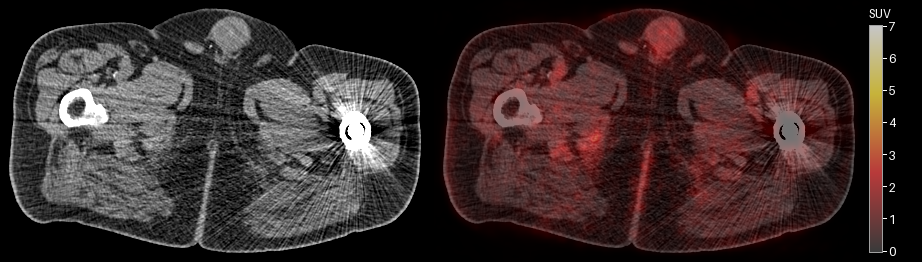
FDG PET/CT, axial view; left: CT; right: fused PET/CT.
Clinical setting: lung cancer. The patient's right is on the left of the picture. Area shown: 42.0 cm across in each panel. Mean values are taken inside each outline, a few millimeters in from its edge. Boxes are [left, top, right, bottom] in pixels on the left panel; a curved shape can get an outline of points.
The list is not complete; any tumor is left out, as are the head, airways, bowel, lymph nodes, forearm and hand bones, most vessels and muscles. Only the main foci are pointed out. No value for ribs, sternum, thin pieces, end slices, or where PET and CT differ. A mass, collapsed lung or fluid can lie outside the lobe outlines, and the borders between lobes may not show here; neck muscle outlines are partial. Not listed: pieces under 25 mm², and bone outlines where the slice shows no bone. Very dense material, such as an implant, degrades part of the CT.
Level of the upper thighs, below the pelvic bones.
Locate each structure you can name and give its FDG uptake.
On this slice:
- Left gluteus maximus: [250, 175, 356, 233]; SUVmean 0.8
- Right gluteus maximus: [53, 146, 169, 217]; SUVmean 0.7
- Left femur: [339, 109, 370, 152]; SUVmean 0.2
- Right femur: [59, 88, 107, 126]; SUVmean 0.7